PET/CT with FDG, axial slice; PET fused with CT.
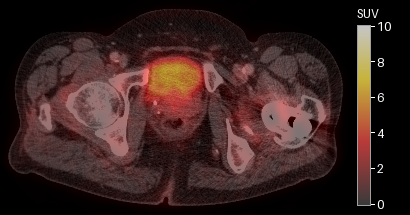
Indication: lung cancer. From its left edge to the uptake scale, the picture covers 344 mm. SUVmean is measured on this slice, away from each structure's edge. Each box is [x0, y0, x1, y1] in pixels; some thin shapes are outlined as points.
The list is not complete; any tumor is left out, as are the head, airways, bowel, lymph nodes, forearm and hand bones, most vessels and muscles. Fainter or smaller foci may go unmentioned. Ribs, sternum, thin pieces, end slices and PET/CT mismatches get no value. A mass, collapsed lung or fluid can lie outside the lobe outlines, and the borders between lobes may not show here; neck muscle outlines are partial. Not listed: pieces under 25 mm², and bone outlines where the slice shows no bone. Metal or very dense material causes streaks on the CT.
Pelvic level.
[{"structure": "urinary bladder", "location": "[149, 56, 201, 93]", "uptake": "peak SUV 6.5 in this picture"}, {"structure": "left femoral artery", "location": "[243, 63, 253, 73]"}, {"structure": "right femoral artery", "location": "[110, 52, 119, 61]"}, {"structure": "left femoral vein", "location": "[234, 65, 242, 76]"}, {"structure": "right femoral vein", "location": "[118, 55, 128, 67]"}, {"structure": "left gluteus maximus", "location": "[190, 151, 314, 188]", "uptake": "SUVmean about 0.7"}, {"structure": "right gluteus maximus", "location": "[26, 129, 154, 191]", "uptake": "SUVmean about 0.7"}, {"structure": "right gluteus medius", "location": "[29, 88, 42, 119]"}, {"structure": "left iliopsoas", "location": "[258, 74, 282, 93]", "uptake": "SUVmean about 1.0"}, {"structure": "right iliopsoas", "location": "[78, 49, 106, 73]", "uptake": "SUVmean about 0.8"}, {"structure": "left ischium", "location": "[227, 121, 253, 173]", "uptake": "SUVmean about 1.4"}, {"structure": "left superior pubic ramus", "location": "[204, 63, 222, 91]", "uptake": "SUVmean about 1.4"}, {"structure": "right acetabulum, superior pubic ramus and ischium", "location": "outline 142,69 148,69 148,76 145,84 138,85 129,94 125,126 128,148 123,156 118,156 95,133 100,126 114,121 124,102 123,95 111,87 109,81 118,74", "uptake": "SUVmean about 1.5"}, {"structure": "left femur", "location": "[260, 95, 324, 148]", "uptake": "SUVmean about 1.1"}, {"structure": "right femur", "location": "[63, 81, 120, 128] and [38, 103, 51, 129]", "uptake": "SUVmean about 0.9"}]